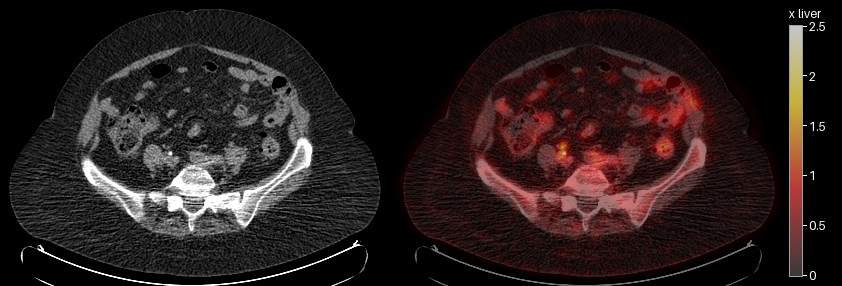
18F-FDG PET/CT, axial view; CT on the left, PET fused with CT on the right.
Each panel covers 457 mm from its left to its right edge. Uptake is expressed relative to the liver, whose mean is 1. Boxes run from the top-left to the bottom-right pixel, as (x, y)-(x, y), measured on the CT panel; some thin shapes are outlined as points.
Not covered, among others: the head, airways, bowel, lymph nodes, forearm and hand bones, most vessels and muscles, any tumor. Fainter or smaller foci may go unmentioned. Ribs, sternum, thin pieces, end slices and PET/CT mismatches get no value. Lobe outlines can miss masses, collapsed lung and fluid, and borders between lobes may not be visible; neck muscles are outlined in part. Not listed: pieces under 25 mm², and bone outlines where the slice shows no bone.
The slice passes through the pelvis.
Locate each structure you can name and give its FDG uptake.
Structures:
- Left iliac artery: (207, 155)-(222, 163)
- Right iliac artery: (164, 150)-(171, 158)
- Left iliac vein: (190, 152)-(213, 169)
- Right common iliac vein: (165, 157)-(177, 167)
- Left deep back muscles: (197, 216)-(233, 235); mean uptake 0.3 times the liver's
- Right deep back muscles: (146, 211)-(185, 235); mean uptake 0.3 times the liver's
- Left gluteus medius: outline (299, 171) (306, 173) (302, 185) (269, 209) (260, 211) (262, 201); mean uptake 0.2 times the liver's
- Right gluteus medius: (98, 190)-(118, 205)
- Left psoas: (223, 146)-(245, 169); mean uptake 0.4 times the liver's
- Right psoas: (144, 146)-(163, 169); mean uptake 0.4 times the liver's
- Left ilium: outline (300, 139) (305, 139) (311, 147) (308, 166) (290, 175) (269, 191) (259, 202) (249, 222) (243, 226) (238, 222) (234, 208) (241, 202) (244, 192) (264, 186) (279, 175) (291, 160); mean uptake 0.6 times the liver's
- Right ilium: outline (89, 162) (106, 178) (138, 194) (142, 213) (138, 219) (131, 216) (112, 194) (89, 181) (82, 168); mean uptake 0.5 times the liver's
- Sacrum: outline (204, 190) (214, 196) (237, 192) (238, 202) (233, 207) (218, 207) (214, 211) (207, 207) (193, 220) (190, 229) (188, 215) (183, 209) (194, 214) (203, 207) (205, 199) (183, 193) and (167, 196)-(181, 207) and (149, 192)-(163, 202); mean uptake 0.5 times the liver's
- Vertebra: (169, 166)-(214, 190); mean uptake 0.7 times the liver's